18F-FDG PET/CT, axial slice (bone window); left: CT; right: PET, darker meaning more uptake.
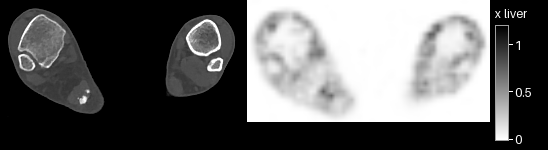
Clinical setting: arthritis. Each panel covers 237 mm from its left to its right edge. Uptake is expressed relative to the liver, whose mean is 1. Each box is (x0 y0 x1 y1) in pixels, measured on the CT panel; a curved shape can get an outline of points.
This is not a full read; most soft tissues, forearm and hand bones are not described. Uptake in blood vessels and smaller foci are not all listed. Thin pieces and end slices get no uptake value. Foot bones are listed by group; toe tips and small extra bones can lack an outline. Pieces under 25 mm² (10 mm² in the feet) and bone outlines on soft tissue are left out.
Ankle or foot level.
| Structure | Location | Uptake |
|---|---|---|
| left fibula | (207 56 223 72) | - |
| right fibula | (18 53 35 72) | mean uptake 0.2 times the liver's |
| left tibia | (185 18 221 57) | mean uptake 0.1 times the liver's |
| right tibia | (18 13 66 68) | mean uptake 0.1 times the liver's |
| right tarsal bones | (78 90 89 103) | - |